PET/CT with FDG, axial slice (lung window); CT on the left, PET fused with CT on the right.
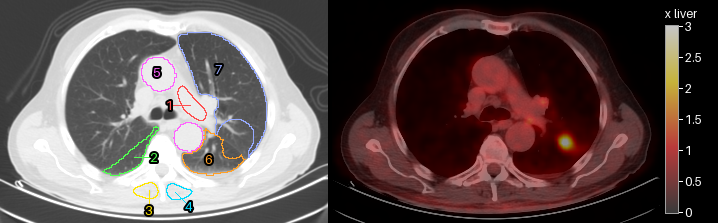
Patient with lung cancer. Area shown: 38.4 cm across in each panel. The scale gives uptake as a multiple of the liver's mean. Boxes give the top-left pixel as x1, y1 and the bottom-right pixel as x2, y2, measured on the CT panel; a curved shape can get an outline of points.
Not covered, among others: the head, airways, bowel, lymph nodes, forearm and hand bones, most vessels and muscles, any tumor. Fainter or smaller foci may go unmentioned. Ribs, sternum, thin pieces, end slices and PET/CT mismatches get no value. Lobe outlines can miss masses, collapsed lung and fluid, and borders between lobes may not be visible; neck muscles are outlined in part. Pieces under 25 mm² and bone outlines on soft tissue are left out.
The slice passes through the chest.
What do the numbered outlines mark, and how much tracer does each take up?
1: pulmonary artery
2: right lower lobe
3: right deep back muscles, mean uptake 0.4 times the liver's
4: left deep back muscles, mean uptake 0.3 times the liver's
5: aorta, mean uptake 0.7 times the liver's
6: left lower lobe, mean uptake 0.5 times the liver's
7: left upper lobe, mean uptake 0.2 times the liver's
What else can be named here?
Right upper lobe: x1=65 y1=30 x2=176 y2=171; mean uptake 0.2 times the liver's
Left scapula: outline 288,134 293,135 294,140 289,145 280,148 276,152 273,161 265,169 248,177 240,186 247,175 258,172 272,160 276,149
Right scapula: outline 41,139 47,142 50,150 63,169 73,175 81,175 87,178 99,187 101,191 91,192 92,187 86,179 73,176 63,171 57,165 55,158 49,152 36,148 34,146 35,143
Sternum: x1=150 y1=20 x2=179 y2=34
Vertebrae (parts of two levels): x1=149 y1=136 x2=175 y2=162 and outline 154,160 159,161 153,166 157,178 137,185 132,185 133,181 149,171 and x1=161 y1=160 x2=175 y2=179 and x1=175 y1=179 x2=189 y2=186 and x1=159 y1=183 x2=164 y2=200
Right ribs: outline 109,28 113,33 97,41 83,55 72,72 64,92 62,92 64,81 77,58 91,41 and x1=62 y1=129 x2=74 y2=154 and outline 146,156 149,161 147,169 128,184 122,183 119,180 120,178 136,170 143,163 and x1=84 y1=165 x2=99 y2=179
Left ribs: x1=241 y1=49 x2=265 y2=82 and x1=267 y1=104 x2=273 y2=128 and x1=240 y1=153 x2=259 y2=173 and outline 177,159 179,159 180,164 187,172 198,178 211,181 212,185 195,185 188,180 175,168 174,163
Focal uptake in the left lung field, in or next to the left lower lobe, at x1=226 y1=134 x2=242 y2=150: peak above 3 times the liver's mean, the top of the scale.